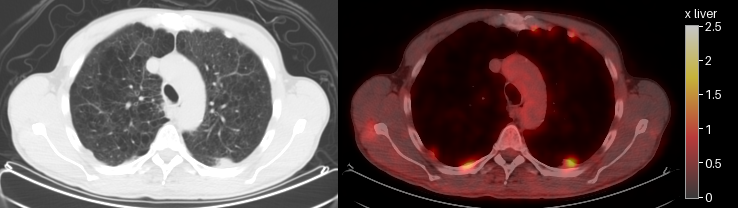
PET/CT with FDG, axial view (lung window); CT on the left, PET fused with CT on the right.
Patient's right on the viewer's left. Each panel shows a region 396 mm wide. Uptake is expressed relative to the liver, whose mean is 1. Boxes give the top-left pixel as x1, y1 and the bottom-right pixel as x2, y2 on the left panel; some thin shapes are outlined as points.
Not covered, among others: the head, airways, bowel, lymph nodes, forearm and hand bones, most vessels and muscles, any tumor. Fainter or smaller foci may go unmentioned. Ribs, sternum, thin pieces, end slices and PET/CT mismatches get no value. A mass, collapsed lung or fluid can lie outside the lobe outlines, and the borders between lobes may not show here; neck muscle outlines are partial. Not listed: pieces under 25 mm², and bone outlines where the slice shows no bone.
The slice passes through the chest.
On this slice:
Lower lobe of the left lung: x1=192 y1=153 x2=224 y2=166
Upper lobe of the left lung: x1=176 y1=27 x2=271 y2=163; about 0.2 x liver
Upper lobe of the right lung: x1=70 y1=22 x2=174 y2=166; about 0.2 x liver
Aorta: x1=162 y1=57 x2=203 y2=128; about 0.7 x liver
Left paraspinal muscles: x1=170 y1=167 x2=196 y2=186; about 0.5 x liver
Right paraspinal muscles: x1=137 y1=166 x2=161 y2=184; about 0.5 x liver
Left scapula: outline 300,119 304,120 303,129 292,138 282,153 257,172 252,182 247,182 259,167 267,164 281,152 289,142 293,128
Right scapula: outline 37,123 41,123 44,126 48,139 61,155 79,164 89,175 97,177 88,179 85,172 78,165 57,154 43,135 34,132 33,125
Sternum: x1=158 y1=13 x2=187 y2=29
Vertebrae (parts of two levels): x1=154 y1=125 x2=180 y2=150 and x1=153 y1=155 x2=162 y2=162 and x1=170 y1=156 x2=180 y2=162 and x1=153 y1=159 x2=180 y2=177 and x1=139 y1=166 x2=147 y2=172; about 0.7 x liver
Right ribs: x1=70 y1=57 x2=82 y2=76 and x1=62 y1=97 x2=68 y2=114 and x1=67 y1=129 x2=80 y2=150 and outline 152,146 153,154 133,172 110,174 97,170 101,166 118,167 130,164 146,155
Left ribs: x1=263 y1=59 x2=274 y2=78 and x1=273 y1=101 x2=280 y2=117 and x1=260 y1=131 x2=273 y2=150 and outline 182,148 194,160 205,166 215,169 242,169 232,176 203,175 181,155
A focus of increased uptake lies in the chest, left of the midline, next to the upper lobe of the left lung and a left rib, at x1=225 y1=158 x2=233 y2=166; up to 1.9 x liver.